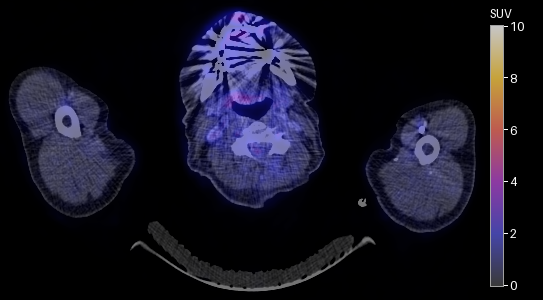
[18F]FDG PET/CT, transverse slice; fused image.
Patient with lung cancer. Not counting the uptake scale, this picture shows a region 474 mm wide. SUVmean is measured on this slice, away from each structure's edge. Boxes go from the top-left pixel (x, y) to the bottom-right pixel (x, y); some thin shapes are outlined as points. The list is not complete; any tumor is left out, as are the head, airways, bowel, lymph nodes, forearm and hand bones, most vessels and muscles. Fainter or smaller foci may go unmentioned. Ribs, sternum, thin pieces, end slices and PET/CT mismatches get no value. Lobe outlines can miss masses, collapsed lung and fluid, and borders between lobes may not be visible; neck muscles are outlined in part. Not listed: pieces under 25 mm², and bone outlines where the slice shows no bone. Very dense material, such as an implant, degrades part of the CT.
Level of the middle cervical spine.
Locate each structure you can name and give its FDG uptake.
Left humerus (415, 134) to (439, 164): SUVmean about 0.9. Right humerus (55, 105) to (79, 137): SUVmean about 0.8. Cervical vertebrae (parts of two levels) (249, 121) to (265, 130) and (232, 128) to (288, 156): SUVmean about 1.5.